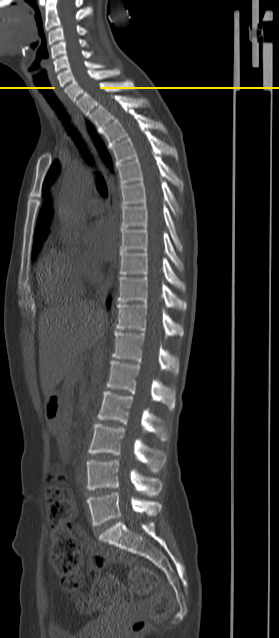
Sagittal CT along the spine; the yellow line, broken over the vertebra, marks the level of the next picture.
The line crosses the C7 vertebral body.
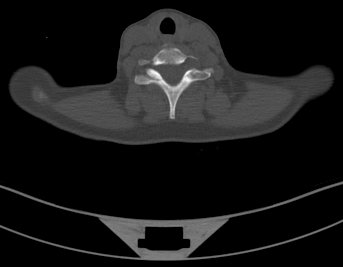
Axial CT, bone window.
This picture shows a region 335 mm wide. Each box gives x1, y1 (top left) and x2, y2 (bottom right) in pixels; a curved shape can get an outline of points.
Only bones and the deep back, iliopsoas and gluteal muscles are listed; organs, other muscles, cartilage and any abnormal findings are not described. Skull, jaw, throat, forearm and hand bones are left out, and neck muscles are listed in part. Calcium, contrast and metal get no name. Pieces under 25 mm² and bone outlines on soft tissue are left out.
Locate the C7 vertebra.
At x1=139 y1=49 x2=187 y2=65.
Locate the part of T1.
Outline 149,69 156,70 171,86 178,84 189,69 205,69 210,76 192,80 179,93 175,117 169,117 165,90 155,82 136,82 137,75 148,77.
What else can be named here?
Right deep back muscles: x1=142 y1=87 x2=165 y2=116
Left deep back muscles: x1=179 y1=90 x2=201 y2=117